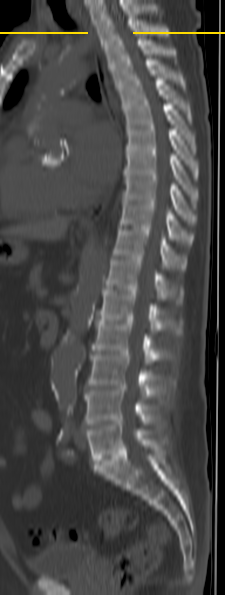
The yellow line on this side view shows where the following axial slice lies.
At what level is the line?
The line crosses the T2 vertebral body.
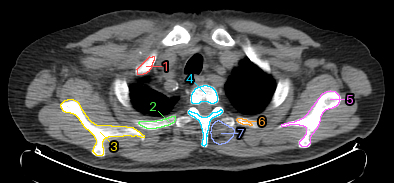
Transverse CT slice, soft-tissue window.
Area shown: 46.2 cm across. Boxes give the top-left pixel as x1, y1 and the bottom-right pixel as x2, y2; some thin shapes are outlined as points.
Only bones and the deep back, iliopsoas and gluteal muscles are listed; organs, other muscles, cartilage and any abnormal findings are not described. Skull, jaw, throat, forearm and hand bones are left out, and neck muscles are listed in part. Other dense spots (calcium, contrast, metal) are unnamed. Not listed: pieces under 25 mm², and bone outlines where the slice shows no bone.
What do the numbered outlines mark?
1: right 1st rib
2: right 3rd rib
3: right scapula
4: T2 vertebra
5: left scapula
6: left 3rd rib
7: left deep back muscles
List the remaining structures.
Part of T3: x1=177 y1=117 x2=187 y2=125 and x1=224 y1=118 x2=233 y2=125 and x1=190 y1=108 x2=197 y2=112 and x1=213 y1=108 x2=219 y2=111
Left 1st rib: x1=246 y1=48 x2=269 y2=71
Left 2nd rib: x1=273 y1=83 x2=287 y2=106
Right 2nd rib: x1=117 y1=82 x2=128 y2=105
Left clavicle: x1=213 y1=29 x2=235 y2=46
Right clavicle: x1=160 y1=27 x2=189 y2=45
Right deep back muscles: x1=174 y1=121 x2=200 y2=144